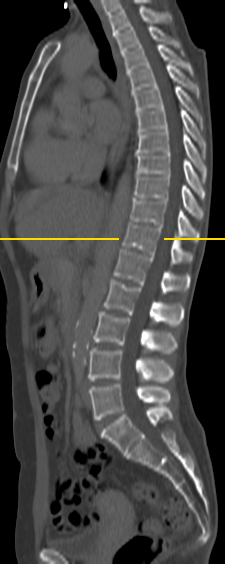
The yellow line on this side view shows where the following axial slice lies.
Level: T12.
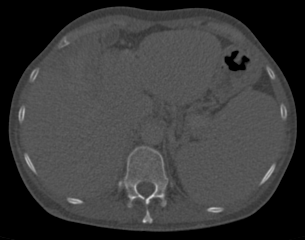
Transverse CT slice, bone window.
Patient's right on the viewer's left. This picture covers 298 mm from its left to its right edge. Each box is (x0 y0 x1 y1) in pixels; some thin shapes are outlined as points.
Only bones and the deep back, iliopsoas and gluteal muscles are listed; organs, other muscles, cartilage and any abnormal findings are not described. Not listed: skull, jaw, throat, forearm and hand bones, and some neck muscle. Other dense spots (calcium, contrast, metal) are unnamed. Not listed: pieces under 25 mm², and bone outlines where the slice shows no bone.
| Structure | Location |
|---|---|
| part of T11 | (142 210 151 222) |
| T12 vertebra | (124 147 168 206) |
| left 8th rib | (267 67 274 78) |
| left 9th rib | (281 104 286 120) |
| left 10th rib | (259 164 274 185) |
| left 11th rib | (207 207 221 212) |
| right 7th rib | (58 36 69 48) |
| right 8th rib | (30 69 38 81) |
| right 9th rib | (19 106 24 121) |
| right 10th rib | (25 155 37 174) |
| right 11th rib | (67 198 81 203) |
| left deep back muscles | (153 201 197 222) |
| right deep back muscles | (92 199 141 220) |